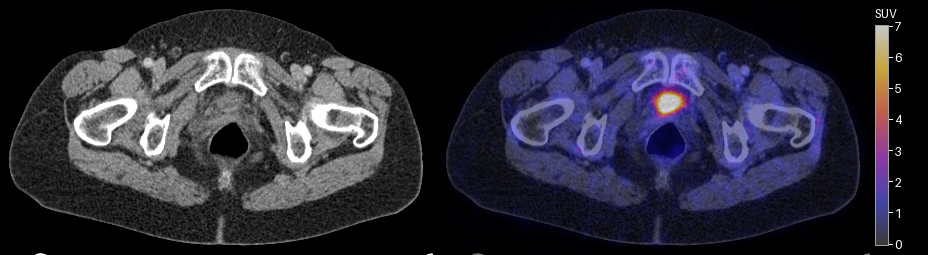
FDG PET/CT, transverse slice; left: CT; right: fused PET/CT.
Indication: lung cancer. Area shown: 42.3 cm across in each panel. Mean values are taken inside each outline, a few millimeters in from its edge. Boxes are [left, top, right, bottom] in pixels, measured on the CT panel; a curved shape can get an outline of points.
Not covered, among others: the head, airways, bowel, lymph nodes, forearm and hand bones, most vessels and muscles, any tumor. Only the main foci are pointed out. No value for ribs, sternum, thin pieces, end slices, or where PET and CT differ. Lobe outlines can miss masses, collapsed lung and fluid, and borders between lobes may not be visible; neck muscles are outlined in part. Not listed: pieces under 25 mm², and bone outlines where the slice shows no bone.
The slice passes through the pelvis.
Structures:
Urinary bladder: [219, 92, 243, 104]
Left femoral artery: [304, 65, 311, 74]
Right femoral artery: [143, 58, 153, 66]
Left femoral vein: [292, 65, 302, 78]
Left gluteus maximus: [247, 148, 380, 211]; SUVmean 0.7
Right gluteus maximus: [72, 147, 202, 204]; SUVmean 0.5
Left iliopsoas: [314, 75, 345, 100]; SUVmean 0.9
Right iliopsoas: [112, 68, 140, 92]; SUVmean 1.0
Left pubic bone: [232, 55, 266, 95]; SUVmean 1.6
Left ischium: [286, 121, 310, 163]; SUVmean 0.8
Right pubic bone: [195, 51, 231, 92]; SUVmean 1.1
Right ischium: [140, 115, 170, 155]; SUVmean 0.7
Left femur: [311, 103, 377, 146]; SUVmean 0.6
Right femur: [74, 97, 138, 145]; SUVmean 0.6